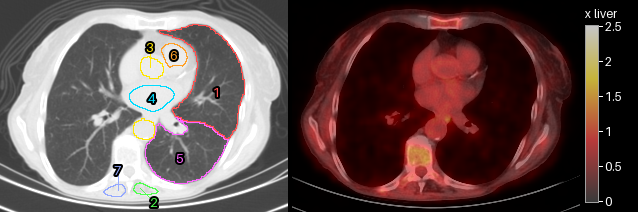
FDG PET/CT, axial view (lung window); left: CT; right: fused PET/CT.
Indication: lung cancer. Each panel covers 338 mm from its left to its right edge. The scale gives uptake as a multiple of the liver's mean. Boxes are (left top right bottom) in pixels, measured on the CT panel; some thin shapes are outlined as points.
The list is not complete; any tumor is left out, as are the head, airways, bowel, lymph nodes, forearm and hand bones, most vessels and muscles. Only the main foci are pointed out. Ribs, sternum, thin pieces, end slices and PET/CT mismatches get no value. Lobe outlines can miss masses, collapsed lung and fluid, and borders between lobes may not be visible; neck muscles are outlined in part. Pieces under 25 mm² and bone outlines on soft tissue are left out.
Chest.
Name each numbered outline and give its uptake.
1: upper lobe of the left lung, about 0.2 x liver
2: left paraspinal muscles
3: aorta, about 0.8 x liver
4: left atrium, about 0.8 x liver
5: lower lobe of the left lung, about 0.3 x liver
6: top of the right ventricular outflow tract or start of the pulmonary artery, about 0.7 x liver
7: right paraspinal muscles
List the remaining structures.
Lower lobe of the right lung: (45 100 141 185); about 0.3 x liver
Middle lobe of the right lung: (46 24 141 110); about 0.2 x liver
Upper lobe of the right lung: (132 30 141 35)
Right atrium: (120 48 140 81); about 0.8 x liver
Pulmonary artery: (169 66 182 73)
Left scapula: (223 127 256 168)
Right scapula: (17 117 33 149)
Sternum: (134 16 168 28)
Vertebrae (parts of two levels): (108 139 152 186) and (127 182 132 190); about 1.3 x liver
Right ribs: (54 35 78 73) and (40 95 45 114) and (37 121 42 141) and (41 155 56 180) and (88 167 115 190)
Left ribs: (226 37 242 62) and (245 85 250 100) and (239 105 244 121) and (219 140 232 165) and outline 143,165 148,172 160,180 179,185 180,187 169,188 155,184 144,171